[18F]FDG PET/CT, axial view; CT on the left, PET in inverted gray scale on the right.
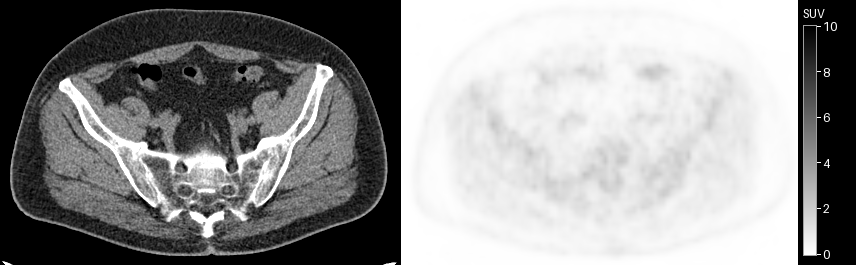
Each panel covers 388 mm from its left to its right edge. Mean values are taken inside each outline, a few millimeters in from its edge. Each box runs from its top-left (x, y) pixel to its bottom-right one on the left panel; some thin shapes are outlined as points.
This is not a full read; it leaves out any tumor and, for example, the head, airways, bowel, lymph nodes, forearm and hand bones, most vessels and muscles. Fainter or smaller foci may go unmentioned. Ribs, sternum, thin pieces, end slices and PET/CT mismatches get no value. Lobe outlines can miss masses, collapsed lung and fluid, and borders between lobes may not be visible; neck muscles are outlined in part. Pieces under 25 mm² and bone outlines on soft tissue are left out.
The slice passes through the pelvis.
Left iliac artery: (247, 115) to (254, 124). Right iliac artery at (150, 118) to (158, 127). Left iliac vein at (233, 116) to (247, 134). The right iliac vein is at (159, 113) to (172, 129). Left deep back muscles: (225, 219) to (235, 228). The right deep back muscles are at (176, 218) to (197, 228). Left gluteus maximus, (252, 175) to (354, 231), SUVmean 0.6. Right gluteus maximus, (47, 175) to (163, 234), SUVmean 0.7. The left gluteus medius is at (284, 92) to (354, 186), SUVmean 0.8. Right gluteus medius (41, 105) to (124, 188): SUVmean 0.8. Left gluteus minimus, outline (327, 81) (334, 81) (335, 94) (326, 120) (315, 137) (298, 151) (296, 144) (315, 121) (322, 88), SUVmean 1.0. The right gluteus minimus is at outline (59, 96) (66, 96) (87, 131) (112, 153) (112, 161) (102, 157) (73, 131) (59, 107), SUVmean 0.9. Left iliopsoas, (252, 70) to (315, 135), SUVmean 0.8. Right iliopsoas, (84, 87) to (147, 140), SUVmean 0.7. The left ilium is at outline (319, 64) (331, 68) (333, 74) (322, 87) (316, 119) (291, 149) (287, 168) (275, 191) (262, 205) (256, 206) (257, 184) (266, 160) (265, 147) (260, 143) (265, 138) (284, 134) (302, 113), SUVmean 1.5. Right ilium outline (64, 78) (83, 95) (105, 126) (125, 140) (139, 144) (139, 160) (149, 169) (156, 190) (153, 203) (139, 196) (113, 150) (88, 133) (76, 104) (59, 88): SUVmean 1.4. Sacrum, (139, 146) to (265, 235), SUVmean 1.3.